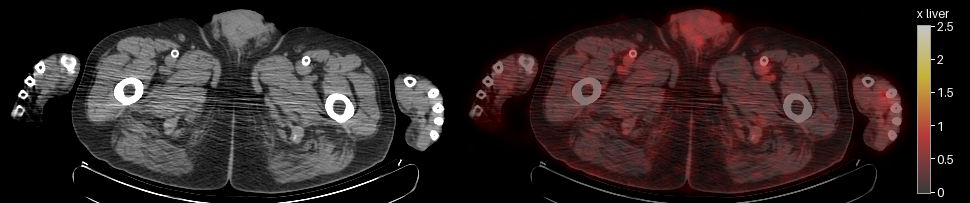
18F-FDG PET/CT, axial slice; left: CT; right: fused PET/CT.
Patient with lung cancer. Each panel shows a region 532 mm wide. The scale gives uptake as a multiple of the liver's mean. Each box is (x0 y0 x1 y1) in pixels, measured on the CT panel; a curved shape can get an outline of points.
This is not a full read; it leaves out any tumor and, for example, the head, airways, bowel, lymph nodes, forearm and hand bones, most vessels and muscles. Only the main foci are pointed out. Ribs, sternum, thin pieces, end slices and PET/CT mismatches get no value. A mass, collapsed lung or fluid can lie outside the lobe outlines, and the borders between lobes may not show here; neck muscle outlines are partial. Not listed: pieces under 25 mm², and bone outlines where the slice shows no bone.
Level of the upper thighs, below the pelvic bones.
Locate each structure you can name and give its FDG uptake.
The left gluteus maximus is at (274 137 348 178), mean uptake 0.2 times the liver's. The right gluteus maximus is at (117 122 187 171), mean uptake 0.2 times the liver's. Left femur, (325 93 353 122), mean uptake 0.2 times the liver's. Right femur (114 77 143 105): mean uptake 0.2 times the liver's.